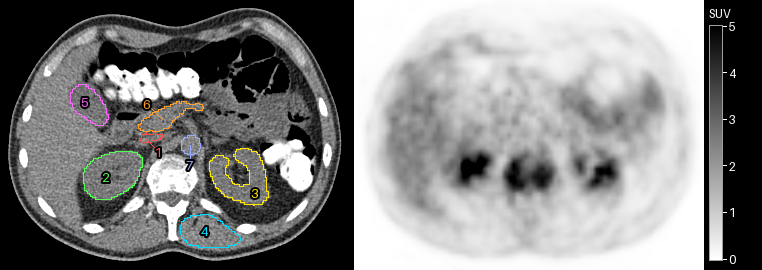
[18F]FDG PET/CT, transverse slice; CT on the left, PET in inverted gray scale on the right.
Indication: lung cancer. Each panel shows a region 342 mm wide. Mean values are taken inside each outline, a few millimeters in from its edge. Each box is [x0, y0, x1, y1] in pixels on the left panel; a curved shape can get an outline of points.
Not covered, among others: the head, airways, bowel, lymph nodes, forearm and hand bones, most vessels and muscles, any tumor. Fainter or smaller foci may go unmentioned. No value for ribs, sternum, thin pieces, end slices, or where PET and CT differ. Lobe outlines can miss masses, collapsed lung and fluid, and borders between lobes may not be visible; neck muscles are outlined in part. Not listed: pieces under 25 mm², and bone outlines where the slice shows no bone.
Abdomen.
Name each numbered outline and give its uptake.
1: inferior vena cava
2: right kidney, SUVmean 3.0
3: left kidney, SUVmean 2.3
4: left deep back muscles, SUVmean 0.7
5: gallbladder, SUVmean 1.8
6: pancreas, SUVmean 1.6
7: aorta, SUVmean 1.8
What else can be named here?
Left adrenal gland: [212, 137, 225, 143]
Right adrenal gland: [133, 141, 146, 147]
Liver: [27, 43, 103, 220]; SUVmean 2.1
Right deep back muscles: [103, 214, 165, 245]; SUVmean 0.7
Vertebra: [147, 163, 197, 193] and [158, 201, 186, 239]; SUVmean 1.4 away from the foci
Right ribs: [23, 104, 31, 119] and [19, 149, 26, 167] and [38, 197, 54, 216] and [123, 198, 143, 211] and [83, 225, 102, 231]
Left ribs: [320, 98, 326, 114] and [324, 144, 329, 165] and [200, 199, 220, 211] and [287, 200, 306, 219] and [238, 225, 256, 233]
On PET there is increased uptake at [238, 163, 260, 185], in or next to the left kidney (peak above SUV 5, the top of the scale). On PET there is increased uptake at [106, 154, 134, 181], in or next to the right kidney (peak above SUV 5, the top of the scale).
There is a focus of increased uptake in the spine (peak above SUV 5, the top of the scale), at [152, 161, 170, 188]. There is a focus of increased uptake in the spine (peak SUV 4.8 in this picture), at [177, 167, 195, 186].